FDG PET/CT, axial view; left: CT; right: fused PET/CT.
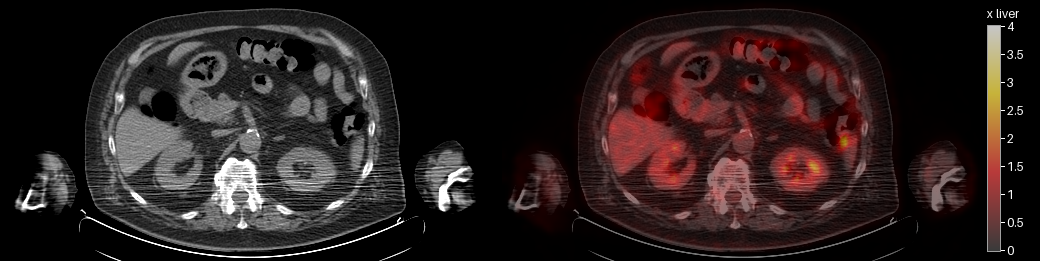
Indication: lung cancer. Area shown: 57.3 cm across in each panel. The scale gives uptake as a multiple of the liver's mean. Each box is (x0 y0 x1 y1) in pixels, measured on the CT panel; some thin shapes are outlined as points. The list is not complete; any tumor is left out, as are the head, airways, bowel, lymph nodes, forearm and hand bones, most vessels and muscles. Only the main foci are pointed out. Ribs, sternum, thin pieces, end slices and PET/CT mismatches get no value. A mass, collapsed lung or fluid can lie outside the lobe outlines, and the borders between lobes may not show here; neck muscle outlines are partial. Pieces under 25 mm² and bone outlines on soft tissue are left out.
Abdomen.
The left adrenal is at (273 135 283 141). Gallbladder: (140 88 153 101). Left kidney, (275 147 335 191), about 1.2 x liver. Right kidney, (155 140 201 189), about 1.2 x liver. The liver is at (115 106 181 175) and (167 42 203 65), here 1.0 times the whole liver's mean. Pancreas (209 93 232 123): about 0.7 x liver. Spleen: (350 135 364 171). Stomach with its contents (182 51 227 91): about 0.3 x liver. The aorta is at (240 130 260 152), about 0.7 x liver. IVC at (211 129 228 136). Portal or splenic vein: (229 101 237 110). Left paraspinal muscles (249 208 295 229): about 0.3 x liver. The right paraspinal muscles are at (192 208 235 229), about 0.3 x liver. The left humerus is at outline 460,168 466,169 466,178 454,181 449,186 448,200 441,208 440,187 449,174. Vertebrae (parts of two levels), (216 158 264 213) and (229 207 234 212) and (238 219 246 228), about 0.6 x liver. The right ribs are at (109 136 114 153) and (130 191 144 203) and (181 212 197 217). Left ribs at (360 81 367 97) and (369 122 374 134) and (363 161 372 176) and (328 200 343 208) and (276 205 292 214).
Increased uptake in or close to the left kidney lies at (317 162 324 171); up to 2.5 x liver.
There is also increased uptake at (347 136 354 146) (up to 2.6 x liver).